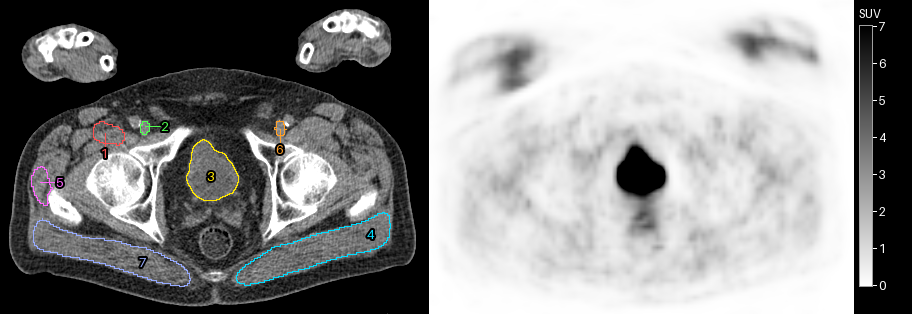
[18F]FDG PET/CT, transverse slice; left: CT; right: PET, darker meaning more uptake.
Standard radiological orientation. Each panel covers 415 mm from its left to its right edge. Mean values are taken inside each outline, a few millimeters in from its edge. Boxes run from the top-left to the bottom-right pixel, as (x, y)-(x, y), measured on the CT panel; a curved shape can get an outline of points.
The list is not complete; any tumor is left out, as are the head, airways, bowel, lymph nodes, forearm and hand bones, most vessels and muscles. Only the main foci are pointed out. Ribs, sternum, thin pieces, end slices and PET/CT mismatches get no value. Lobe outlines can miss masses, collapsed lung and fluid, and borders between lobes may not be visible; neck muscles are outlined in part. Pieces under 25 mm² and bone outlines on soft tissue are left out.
Pelvic level.
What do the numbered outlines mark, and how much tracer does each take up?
1: right iliopsoas, SUVmean 1.2
2: right femoral vein
3: urinary bladder, peak above SUV 7, the top of the scale
4: left gluteus maximus, SUVmean 1.0
5: right gluteus medius, SUVmean 1.0
6: left external iliac or femoral vein
7: right gluteus maximus, SUVmean 0.9
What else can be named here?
Left external iliac or femoral artery: (284, 115)-(293, 125)
Right femoral artery: (130, 116)-(139, 128)
Left iliopsoas: (288, 116)-(332, 146); SUVmean 1.4
Left hip bone around the acetabulum: outline (247, 129) (260, 140) (290, 144) (300, 149) (300, 154) (284, 167) (283, 180) (293, 195) (315, 203) (312, 214) (288, 223) (266, 240) (264, 233) (273, 212) (271, 181) (267, 166) (251, 151) (244, 134); SUVmean 1.0
Right hip bone around the acetabulum: outline (177, 127) (187, 127) (192, 131) (179, 144) (172, 159) (159, 167) (155, 219) (161, 239) (156, 240) (138, 226) (117, 219) (110, 210) (114, 204) (126, 203) (137, 194) (142, 175) (143, 182) (147, 182) (148, 173) (142, 172) (131, 159) (130, 150) (166, 140); SUVmean 1.2
Coccyx or lowest sacrum: (210, 272)-(221, 280)
Left femur: (282, 152)-(337, 205) and (349, 190)-(375, 217); SUVmean 0.7
Right femur: (84, 152)-(144, 208) and (48, 187)-(80, 222); SUVmean 0.7
Increased uptake in or close to the urinary bladder lies at (187, 143)-(236, 219); peak above SUV 7, the top of the scale.
Focal uptake in or next to an elbow, forearm or hand, at (315, 37)-(333, 52): peak SUV 5.0 in this picture. There is a focus of increased uptake in or next to an elbow, forearm or hand (peak SUV 4.9 in this picture), at (77, 50)-(98, 73).
Further areas of uptake in the abdomen or pelvis: (79, 78)-(88, 85) and (213, 221)-(224, 228); brightest of these: peak SUV 4.8 in this picture.